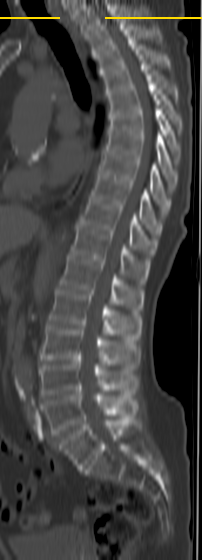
The yellow line on this side view shows where the following axial slice lies.
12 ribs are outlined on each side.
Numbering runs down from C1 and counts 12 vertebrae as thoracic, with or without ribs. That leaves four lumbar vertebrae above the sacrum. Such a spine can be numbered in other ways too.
The line runs through the body of T1.
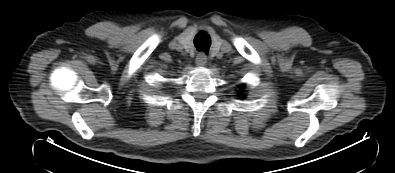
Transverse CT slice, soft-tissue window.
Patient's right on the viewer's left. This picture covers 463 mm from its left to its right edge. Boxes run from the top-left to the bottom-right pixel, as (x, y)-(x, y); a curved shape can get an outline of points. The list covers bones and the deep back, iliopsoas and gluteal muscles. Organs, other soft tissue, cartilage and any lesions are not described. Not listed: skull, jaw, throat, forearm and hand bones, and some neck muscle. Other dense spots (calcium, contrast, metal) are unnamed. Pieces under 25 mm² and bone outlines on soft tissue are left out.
Labeled structures:
Part of C7: (191, 67)-(209, 73)
T1 vertebra: outline (182, 95) (187, 95) (201, 104) (216, 98) (202, 114) (199, 121) (199, 132) (196, 135) (193, 129) (194, 111) and (186, 73)-(214, 92)
Part of T2: (219, 104)-(230, 114) and (167, 100)-(179, 109) and (207, 97)-(214, 100)
Left 1st rib: (241, 70)-(259, 85)
Left 2nd rib: (229, 95)-(268, 110)
Right 1st rib: (145, 74)-(167, 85)
Right 2nd rib: (146, 96)-(170, 104)
Left clavicle: (235, 38)-(260, 64)
Right clavicle: outline (154, 35) (157, 36) (158, 42) (138, 68) (129, 75) (131, 59)
Left humerus: (325, 83)-(340, 99)
Right humerus: (50, 66)-(80, 96)
Left scapula: outline (319, 85) (326, 87) (327, 93) (336, 100) (336, 104) (316, 113) (317, 130) (302, 145) (296, 145) (296, 140) (308, 128) (310, 120) (304, 112) (289, 111) (288, 105) (295, 100) (308, 98)
Right scapula: (61, 81)-(111, 104) and (72, 112)-(92, 138)
Left deep back muscles: (203, 108)-(227, 135)
Right deep back muscles: (168, 105)-(190, 129)